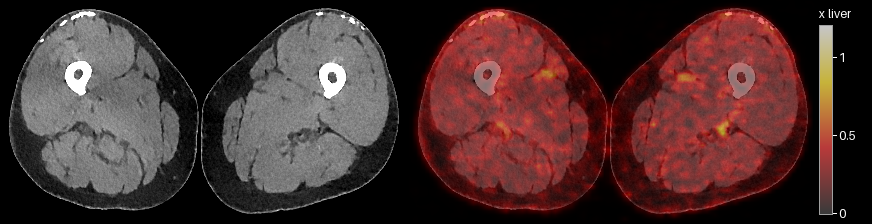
[18F]FDG PET/CT, axial slice; left: CT; right: fused PET/CT.
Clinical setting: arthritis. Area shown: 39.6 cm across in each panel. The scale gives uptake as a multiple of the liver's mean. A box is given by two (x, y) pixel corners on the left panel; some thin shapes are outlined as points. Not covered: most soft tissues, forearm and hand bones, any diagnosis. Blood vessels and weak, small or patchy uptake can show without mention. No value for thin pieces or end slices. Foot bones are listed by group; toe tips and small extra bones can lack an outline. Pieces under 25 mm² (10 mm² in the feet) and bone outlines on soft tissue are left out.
The slice passes through the thighs.
[{"structure": "left femur", "location": "(319, 62)-(345, 98)", "uptake": "about 0.2 x liver"}, {"structure": "right femur", "location": "(65, 59)-(90, 94)", "uptake": "about 0.2 x liver"}]